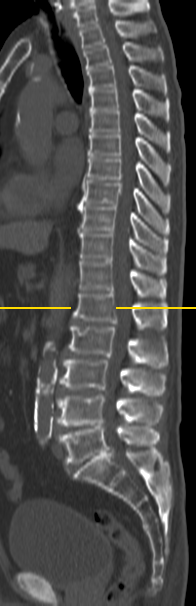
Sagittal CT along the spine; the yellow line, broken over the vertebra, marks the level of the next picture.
The slice is at L1.
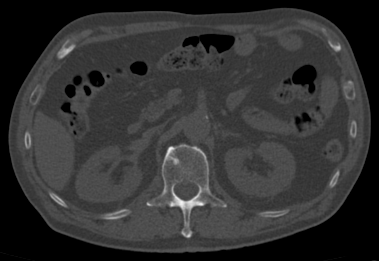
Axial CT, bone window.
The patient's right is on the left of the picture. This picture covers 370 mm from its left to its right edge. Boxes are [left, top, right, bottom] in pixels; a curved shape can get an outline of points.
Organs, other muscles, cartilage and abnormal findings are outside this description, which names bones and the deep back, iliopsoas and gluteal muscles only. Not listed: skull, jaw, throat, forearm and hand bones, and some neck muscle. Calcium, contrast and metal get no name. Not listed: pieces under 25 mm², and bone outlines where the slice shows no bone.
L1 vertebra: outline 181,144 203,151 207,162 207,189 224,204 208,201 193,206 189,213 189,237 182,233 184,213 180,207 147,204 164,190 162,164 168,147. Left 9th rib: [344, 85, 354, 98]. Left 10th rib: [350, 121, 355, 136]. Left 11th rib: [330, 170, 338, 186]. Left 12th rib at [261, 210, 289, 217]. Right 9th rib: [30, 85, 41, 103]. Right 10th rib: [25, 131, 30, 147]. Right 11th rib: [48, 191, 66, 206]. Right 12th rib at [101, 210, 129, 218]. Left deep back muscles: [193, 207, 255, 237]. Right deep back muscles at [112, 210, 180, 237].